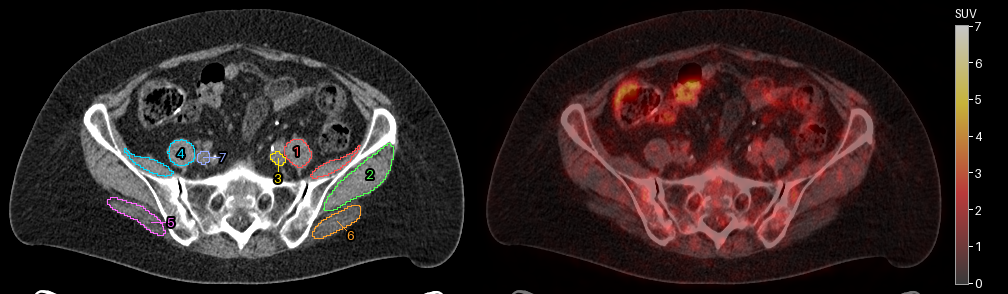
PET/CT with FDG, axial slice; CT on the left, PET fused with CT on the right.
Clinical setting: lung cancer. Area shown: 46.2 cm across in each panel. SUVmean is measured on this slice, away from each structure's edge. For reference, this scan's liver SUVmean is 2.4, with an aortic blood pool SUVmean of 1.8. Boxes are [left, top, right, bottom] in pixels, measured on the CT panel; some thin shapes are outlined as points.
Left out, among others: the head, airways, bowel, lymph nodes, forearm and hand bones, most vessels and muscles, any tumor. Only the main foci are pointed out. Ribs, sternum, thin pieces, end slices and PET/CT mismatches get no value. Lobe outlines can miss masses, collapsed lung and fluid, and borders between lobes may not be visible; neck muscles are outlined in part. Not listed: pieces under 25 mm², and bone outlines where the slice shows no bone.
Pelvis.
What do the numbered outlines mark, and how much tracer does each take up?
1: left psoas and iliacus, mean SUV 1.2
2: left gluteus medius, mean SUV 1.0
3: left iliac vein
4: right psoas and iliacus, mean SUV 1.0
5: right gluteus maximus, mean SUV 0.5
6: left gluteus maximus, mean SUV 0.5
7: right iliac vein
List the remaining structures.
Left iliac artery: [272, 142, 283, 150]
Right iliac artery: [203, 140, 211, 150]
Left paraspinal muscles: [247, 234, 279, 256]; mean SUV 0.9
Right paraspinal muscles: [201, 234, 234, 256]; mean SUV 1.0
Right gluteus medius: outline 83,137 96,142 127,173 139,180 151,194 156,207 152,209 98,182 84,161; mean SUV 0.8
Left iliac bone: outline 378,106 393,116 396,123 394,142 387,142 349,167 326,190 305,238 294,247 287,246 280,231 286,220 297,212 307,185 339,173 360,152 371,129 374,108; mean SUV 1.4
Right iliac bone: outline 100,102 106,106 112,136 129,160 152,176 176,177 179,186 177,201 185,210 186,218 193,220 194,233 197,234 188,246 170,233 147,183 87,129 84,122 86,111; mean SUV 1.4
Sacrum: [181, 165, 303, 249]; mean SUV 1.3
There is also increased uptake at [211, 82, 216, 86] (SUV up to 4.3 here), outside the named organs.